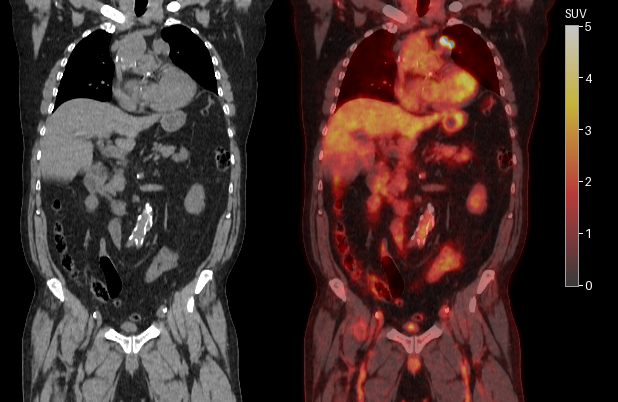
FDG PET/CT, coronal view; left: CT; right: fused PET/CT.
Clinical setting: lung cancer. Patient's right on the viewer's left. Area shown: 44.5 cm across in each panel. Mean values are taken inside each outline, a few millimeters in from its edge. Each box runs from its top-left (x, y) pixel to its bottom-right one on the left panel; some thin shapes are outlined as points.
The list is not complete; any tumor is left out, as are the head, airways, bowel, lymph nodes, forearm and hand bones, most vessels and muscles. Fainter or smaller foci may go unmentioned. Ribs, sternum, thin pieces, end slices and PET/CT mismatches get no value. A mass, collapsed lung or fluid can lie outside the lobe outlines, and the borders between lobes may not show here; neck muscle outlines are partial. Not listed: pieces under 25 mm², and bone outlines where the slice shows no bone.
The plane lies in the middle of the trunk.
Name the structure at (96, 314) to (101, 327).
Right external iliac or femoral vein.
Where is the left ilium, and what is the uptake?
At (195, 270) to (211, 292) and (187, 298) to (192, 311); SUVmean 1.1.
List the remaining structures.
Left external iliac or femoral artery: (160, 305) to (166, 311)
Left external iliac or femoral vein: (156, 309) to (164, 317)
Right iliopsoas: (61, 293) to (89, 362); SUVmean 0.8
Stomach: (160, 111) to (186, 132); SUVmean 2.3; within 1 cm of its outline or inside it: peak SUV 4.2 in this picture
Left pubic bone: (132, 327) to (158, 354); SUVmean 1.2
Right clavicle: (101, 5) to (125, 24); SUVmean 0.8
Right ribs: (100, 23) to (113, 32) and (82, 32) to (89, 38) and (68, 44) to (73, 52) and (61, 58) to (65, 66) and (57, 72) to (61, 80) and (52, 90) to (56, 96) and (48, 104) to (52, 113) and (40, 126) to (44, 134) and (37, 151) to (39, 159) and (35, 181) to (39, 189)
Pulmonary artery: (136, 54) to (154, 73); SUVmean 2.3
Left clavicle: (168, 2) to (179, 11)
Left ribs: (165, 19) to (179, 25) and (191, 28) to (197, 34) and (205, 42) to (210, 48) and (212, 56) to (217, 64) and (215, 72) to (219, 78) and (218, 88) to (222, 96) and (223, 105) to (228, 115) and (228, 130) to (231, 136) and (230, 156) to (233, 162) and (229, 184) to (231, 192)
Left iliopsoas: (169, 274) to (200, 357); SUVmean 0.7
Left upper lobe: (161, 25) to (217, 94); SUVmean 0.7
Right middle lobe: (56, 70) to (112, 99); SUVmean 0.8
Portal and splenic vein: (103, 144) to (123, 157) and (98, 137) to (102, 145) and (154, 154) to (158, 161); SUVmean 1.1
Left atrium: (129, 83) to (155, 103); SUVmean 2.2
Right ilium: (47, 277) to (62, 301); SUVmean 1.1
Aorta: (118, 33) to (145, 66) and (132, 204) to (152, 238); SUVmean 2.4
Right upper lobe: (65, 30) to (113, 71); SUVmean 0.8
Liver: (40, 98) to (161, 180); SUVmean 2.3
Left kidney: (184, 183) to (204, 213)
Myocardium: outline (170, 67) (178, 68) (192, 79) (195, 84) (195, 92) (192, 99) (189, 103) (175, 110) (151, 110) (149, 105) (152, 107) (165, 107) (166, 105) (175, 104) (187, 92) (187, 86) (184, 81) (176, 76) (168, 76) (164, 80) (158, 80) (161, 72); SUVmean 2.1
Urinary bladder: (121, 321) to (136, 333); peak SUV 3.4 in this picture
Left thyroid lobe: (139, 0) to (156, 24); SUVmean 1.4
Left common iliac artery: (135, 239) to (142, 247)
Right atrium: (114, 84) to (136, 108); SUVmean 2.4
Right pubic bone: (105, 330) to (129, 354); SUVmean 1.1
Pancreas: (108, 170) to (123, 192) and (154, 144) to (175, 157); SUVmean 1.8
Left ventricle: (149, 77) to (186, 106); SUVmean 2.5
Right kidney: (84, 195) to (97, 211)
Right lower lobe: outline (77, 91) (83, 91) (89, 95) (106, 99) (102, 101) (101, 99) (85, 96) (69, 97) (58, 104) (53, 110) (56, 98) (64, 97)
Right external iliac or femoral artery: (93, 311) to (98, 317)
Right thyroid lobe: (124, 0) to (134, 18); SUVmean 1.8
Right common iliac artery: (126, 237) to (135, 247)
Left gluteus minimus: (204, 283) to (208, 290)
There is a focus of increased uptake in the chest, left of the midline, next to the left upper lobe (peak above SUV 5, the top of the scale), at (157, 37) to (172, 48).